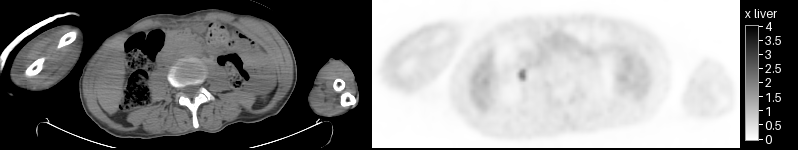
[18F]FDG PET/CT, axial view; left: CT; right: PET, darker meaning more uptake.
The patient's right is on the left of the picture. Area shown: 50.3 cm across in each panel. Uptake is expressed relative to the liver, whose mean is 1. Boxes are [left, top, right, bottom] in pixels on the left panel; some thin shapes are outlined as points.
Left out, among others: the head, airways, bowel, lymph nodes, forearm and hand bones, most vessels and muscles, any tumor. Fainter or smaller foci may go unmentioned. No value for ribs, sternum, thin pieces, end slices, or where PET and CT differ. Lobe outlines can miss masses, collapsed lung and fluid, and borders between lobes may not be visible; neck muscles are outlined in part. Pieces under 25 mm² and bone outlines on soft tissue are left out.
The slice passes through the abdomen.
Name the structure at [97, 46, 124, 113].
Liver, here 1.0 times the whole liver's mean.
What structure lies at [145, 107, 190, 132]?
Right deep back muscles, mean uptake 0.4 times the liver's.
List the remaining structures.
Left psoas: [208, 61, 228, 89]; mean uptake 0.3 times the liver's
Right psoas: [150, 70, 167, 99]; mean uptake 0.4 times the liver's
Vertebrae (parts of two levels): [167, 60, 205, 86] and [200, 88, 213, 99] and outline 200,94 206,98 206,101 200,103 195,110 198,125 195,127 193,125 192,111 179,101 183,97 193,104 196,97
Left deep back muscles: [200, 98, 237, 128]; mean uptake 0.4 times the liver's